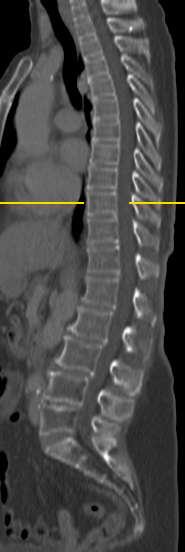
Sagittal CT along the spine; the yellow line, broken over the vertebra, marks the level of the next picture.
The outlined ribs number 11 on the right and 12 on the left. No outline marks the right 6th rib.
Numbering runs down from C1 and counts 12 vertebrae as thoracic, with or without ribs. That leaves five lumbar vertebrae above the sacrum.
The slice is at T10.
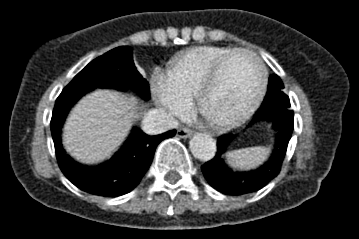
Axial CT, soft-tissue window.
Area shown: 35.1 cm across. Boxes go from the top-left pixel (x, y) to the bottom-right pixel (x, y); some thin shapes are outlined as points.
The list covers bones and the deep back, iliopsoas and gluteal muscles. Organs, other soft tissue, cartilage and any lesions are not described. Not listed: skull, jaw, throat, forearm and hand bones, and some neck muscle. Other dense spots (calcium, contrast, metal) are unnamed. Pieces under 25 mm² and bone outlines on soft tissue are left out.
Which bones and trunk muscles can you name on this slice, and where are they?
[{"structure": "part of T9", "location": "(168, 205) to (173, 213)"}, {"structure": "T10", "location": "(148, 139) to (197, 199)"}, {"structure": "left rib 5", "location": "(263, 54) to (284, 76)"}, {"structure": "left rib 6", "location": "(289, 92) to (299, 110)"}, {"structure": "left rib 7", "location": "(294, 115) to (300, 133)"}, {"structure": "left rib 8", "location": "(286, 137) to (294, 161)"}, {"structure": "left rib 9", "location": "(248, 183) to (273, 202)"}, {"structure": "left rib 10", "location": "(206, 185) to (222, 198)"}, {"structure": "right rib 5", "location": "(67, 59) to (90, 76) and (49, 85) to (60, 99)"}, {"structure": "right rib 7", "location": "(43, 109) to (51, 125)"}, {"structure": "right rib 8", "location": "(47, 139) to (54, 156)"}, {"structure": "right rib 9", "location": "(61, 179) to (82, 196)"}, {"structure": "right rib 10", "location": "(108, 191) to (134, 204) and (149, 168) to (154, 176)"}, {"structure": "left paraspinal muscles", "location": "(175, 194) to (222, 213)"}, {"structure": "right paraspinal muscles", "location": "(128, 194) to (167, 213)"}]